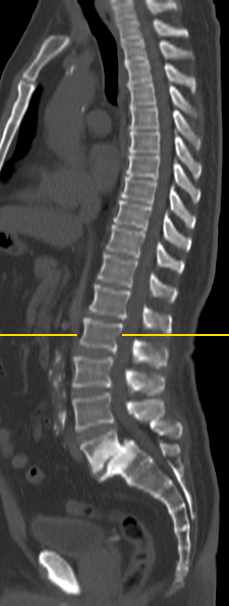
Sagittal CT along the spine; the yellow line, broken over the vertebra, marks the level of the next picture.
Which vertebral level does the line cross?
The line runs through the body of L2.
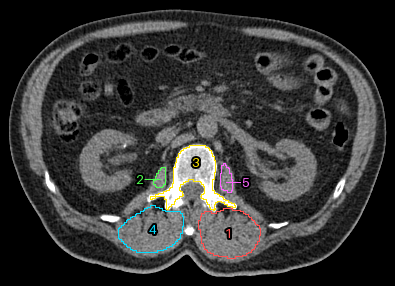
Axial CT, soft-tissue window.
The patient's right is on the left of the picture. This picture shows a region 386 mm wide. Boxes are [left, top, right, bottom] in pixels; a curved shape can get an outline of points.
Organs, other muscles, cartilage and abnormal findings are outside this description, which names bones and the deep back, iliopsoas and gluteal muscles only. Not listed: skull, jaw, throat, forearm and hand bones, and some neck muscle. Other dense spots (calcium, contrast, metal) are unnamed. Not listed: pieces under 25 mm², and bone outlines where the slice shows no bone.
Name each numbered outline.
1: left deep back muscles
2: right psoas
3: L2 vertebra
4: right deep back muscles
5: left psoas
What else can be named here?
Part of L1: [186, 228, 192, 233]
Left 11th rib: [335, 177, 345, 196]
Left 12th rib: [270, 222, 286, 227]
Right 11th rib: [46, 171, 54, 190]
Right 12th rib: [101, 216, 118, 221]